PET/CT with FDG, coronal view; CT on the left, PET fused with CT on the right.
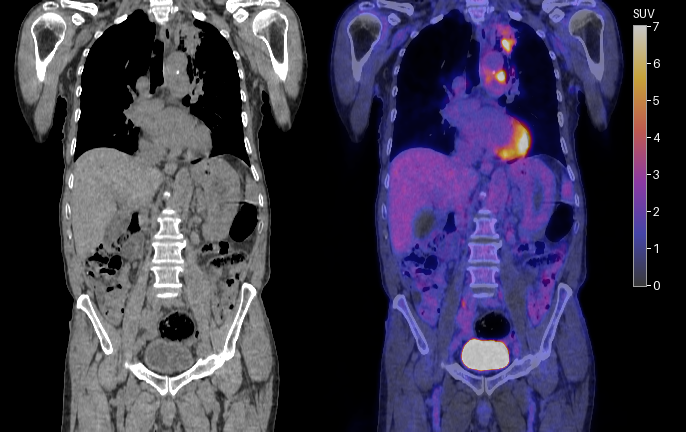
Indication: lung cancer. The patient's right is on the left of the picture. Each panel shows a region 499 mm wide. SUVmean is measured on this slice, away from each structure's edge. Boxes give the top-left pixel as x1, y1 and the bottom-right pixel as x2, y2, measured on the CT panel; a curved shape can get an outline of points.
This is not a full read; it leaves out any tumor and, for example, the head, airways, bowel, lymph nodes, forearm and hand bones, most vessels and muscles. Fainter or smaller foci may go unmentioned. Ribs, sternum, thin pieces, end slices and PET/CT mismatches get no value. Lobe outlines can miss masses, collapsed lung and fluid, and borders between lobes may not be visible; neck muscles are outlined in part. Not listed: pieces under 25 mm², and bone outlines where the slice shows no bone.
The plane lies in the middle of the trunk.
| Structure | Location | Uptake |
|---|---|---|
| left adrenal gland | x1=192 y1=204 x2=193 y2=210 | - |
| urinary bladder | x1=144 y1=341 x2=192 y2=373 | peak over SUV 7, where the scale ends |
| gallbladder | x1=102 y1=214 x2=128 y2=243 | SUVmean about 1.0, below the liver |
| liver | x1=71 y1=148 x2=160 y2=261 | SUVmean about 2.3 |
| left lower lobe | x1=211 y1=146 x2=248 y2=164 | - |
| right lower lobe | x1=113 y1=144 x2=137 y2=154 and x1=74 y1=155 x2=78 y2=159 | - |
| right middle lobe | x1=75 y1=119 x2=138 y2=154 | SUVmean about 0.7, well below the liver |
| left upper lobe | x1=186 y1=19 x2=243 y2=148 and x1=179 y1=32 x2=185 y2=50 | SUVmean about 0.5, well below the liver |
| right upper lobe | x1=77 y1=11 x2=154 y2=132 | SUVmean about 0.3, well below the liver |
| pancreas | x1=196 y1=195 x2=205 y2=213 | SUVmean about 1.4, below the liver |
| spleen | x1=244 y1=176 x2=255 y2=201 | SUVmean about 2.3, similar to the liver |
| stomach | x1=192 y1=158 x2=239 y2=233 | SUVmean about 1.9, below the liver |
| myocardium | x1=186 y1=125 x2=212 y2=157 | SUVmean about 6.3, well above the liver |
| left atrium | x1=144 y1=109 x2=192 y2=147 | SUVmean about 1.9, below the liver |
| right atrium | x1=140 y1=140 x2=160 y2=154 | SUVmean about 2.0, similar to the liver |
| left ventricle | x1=188 y1=130 x2=201 y2=147 | - |
| aorta | x1=171 y1=167 x2=191 y2=210 and x1=166 y1=53 x2=187 y2=73 | SUVmean about 2.1, similar to the liver |
| left iliac artery | x1=175 y1=299 x2=183 y2=306 | - |
| left external iliac artery | x1=198 y1=341 x2=201 y2=345 | - |
| right iliac artery | x1=152 y1=302 x2=158 y2=312 | - |
| left iliac vein | x1=158 y1=297 x2=176 y2=306 | SUVmean about 1.4, below the liver |
| left external iliac or femoral vein | x1=196 y1=344 x2=203 y2=355 | - |
| right common iliac vein | x1=146 y1=292 x2=154 y2=303 | - |
| right external iliac or femoral vein | x1=132 y1=341 x2=140 y2=354 | - |
| inferior vena cava | x1=134 y1=146 x2=164 y2=169 and x1=138 y1=195 x2=150 y2=231 | SUVmean about 2.0, similar to the liver |
| pulmonary artery | x1=132 y1=100 x2=162 y2=113 and x1=171 y1=77 x2=188 y2=94 | SUVmean about 1.9, below the liver |
| left gluteus medius | x1=249 y1=300 x2=268 y2=364 | SUVmean about 0.8 |
| right gluteus medius | x1=71 y1=325 x2=82 y2=355 | - |
| left gluteus minimus | x1=239 y1=318 x2=253 y2=368 | SUVmean about 0.7 |
| right gluteus minimus | x1=82 y1=313 x2=95 y2=352 | SUVmean about 0.7 |
| left iliopsoas | outline 188,246 192,249 196,266 204,277 209,297 210,317 216,327 221,326 232,312 237,300 239,300 237,313 218,350 206,350 200,340 197,323 191,310 186,292 185,278 186,249 and x1=216 y1=372 x2=240 y2=396 | SUVmean about 0.7 |
| right iliopsoas | outline 140,267 145,269 144,291 129,354 121,360 117,367 117,384 112,389 105,389 99,384 98,378 101,372 110,371 113,366 113,346 97,314 100,314 112,327 121,327 127,300 135,285 | SUVmean about 0.8 |
| left ilium, acetabulum and pubic bone | outline 244,283 251,284 255,292 238,328 233,354 231,357 222,359 219,366 210,375 192,378 174,394 171,394 169,392 169,378 174,378 187,371 198,360 203,360 210,355 219,355 222,352 226,337 239,310 241,288 | SUVmean about 1.1 |
| right ilium | outline 80,295 87,295 92,310 111,344 110,354 105,354 101,347 101,342 90,318 81,308 77,308 77,300 | SUVmean about 1.3 |
| right pubic bone | x1=125 y1=364 x2=166 y2=394 | SUVmean about 1.0 |
| left clavicle | x1=226 y1=0 x2=260 y2=11 | SUVmean about 1.0 |
| right clavicle | x1=61 y1=0 x2=96 y2=15 | SUVmean about 0.8 |
| left humerus | x1=252 y1=9 x2=287 y2=82 | SUVmean about 0.4 |
| right humerus | x1=31 y1=12 x2=65 y2=82 | SUVmean about 0.3 |
| left scapula | x1=233 y1=7 x2=247 y2=22 and x1=260 y1=0 x2=278 y2=8 | SUVmean about 1.1 |
| right scapula | x1=43 y1=2 x2=56 y2=11 and x1=72 y1=12 x2=82 y2=25 | SUVmean about 1.2 |
| vertebrae (parts of 7 levels) | x1=149 y1=0 x2=170 y2=6 and x1=152 y1=7 x2=168 y2=20 and x1=163 y1=209 x2=173 y2=213 and x1=155 y1=218 x2=181 y2=238 and x1=152 y1=242 x2=184 y2=262 and x1=151 y1=267 x2=181 y2=285 and x1=158 y1=293 x2=171 y2=296 | SUVmean about 1.8 |
| right ribs | x1=115 y1=16 x2=126 y2=24 and x1=94 y1=32 x2=101 y2=38 and x1=83 y1=49 x2=88 y2=55 and x1=78 y1=67 x2=82 y2=75 and x1=76 y1=88 x2=81 y2=96 and x1=75 y1=109 x2=79 y2=120 and x1=70 y1=139 x2=75 y2=155 and x1=68 y1=174 x2=72 y2=187 and x1=66 y1=204 x2=69 y2=217 | - |
| left ribs | x1=172 y1=7 x2=176 y2=11 and x1=193 y1=11 x2=204 y2=20 and x1=220 y1=32 x2=228 y2=38 and x1=233 y1=51 x2=238 y2=59 and x1=238 y1=70 x2=242 y2=78 and x1=240 y1=91 x2=245 y2=101 and x1=241 y1=112 x2=246 y2=127 and x1=244 y1=139 x2=250 y2=154 and x1=251 y1=167 x2=257 y2=180 and x1=259 y1=195 x2=262 y2=204 and x1=258 y1=221 x2=262 y2=231 | - |
A focus of increased uptake lies in the chest, left of the midline, next to the left upper lobe, at x1=185 y1=28 x2=198 y2=52; peak over SUV 7, where the scale ends. A focus of increased uptake lies in the chest, left of the midline, next to the pulmonary artery and the left upper lobe, at x1=169 y1=68 x2=190 y2=82; peak over SUV 7, where the scale ends.